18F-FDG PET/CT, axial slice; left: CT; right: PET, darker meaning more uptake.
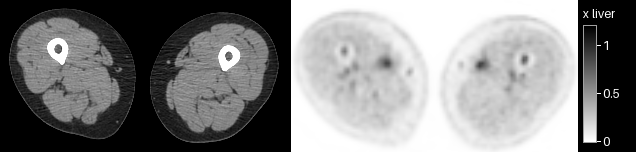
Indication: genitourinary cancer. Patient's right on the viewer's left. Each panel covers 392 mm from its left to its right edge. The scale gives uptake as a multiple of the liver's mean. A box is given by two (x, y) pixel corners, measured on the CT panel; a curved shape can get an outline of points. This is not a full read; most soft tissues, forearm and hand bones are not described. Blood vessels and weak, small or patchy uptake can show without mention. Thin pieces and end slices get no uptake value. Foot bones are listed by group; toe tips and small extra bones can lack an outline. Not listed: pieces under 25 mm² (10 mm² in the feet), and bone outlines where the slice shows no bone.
Thighs.
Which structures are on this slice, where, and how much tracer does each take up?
Left femur (218, 45)-(239, 70): about 0.3 x liver. Right femur (47, 38)-(68, 63): about 0.3 x liver.